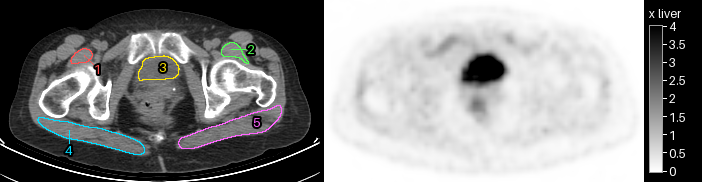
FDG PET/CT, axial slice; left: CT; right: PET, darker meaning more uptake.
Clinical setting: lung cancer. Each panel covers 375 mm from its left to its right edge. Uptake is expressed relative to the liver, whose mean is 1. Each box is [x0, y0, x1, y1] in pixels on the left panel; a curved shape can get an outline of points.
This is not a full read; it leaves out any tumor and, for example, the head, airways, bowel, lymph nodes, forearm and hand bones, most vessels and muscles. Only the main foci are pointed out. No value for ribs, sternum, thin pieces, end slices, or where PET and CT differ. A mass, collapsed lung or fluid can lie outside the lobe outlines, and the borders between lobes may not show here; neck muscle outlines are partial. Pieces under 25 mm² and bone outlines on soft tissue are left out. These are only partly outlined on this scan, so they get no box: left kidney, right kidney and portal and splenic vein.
Pelvic level.
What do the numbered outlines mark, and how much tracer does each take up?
1: right iliopsoas, mean uptake 0.8 times the liver's
2: left iliopsoas, mean uptake 0.6 times the liver's
3: urinary bladder, peak above 4 times the liver's mean, the top of the scale
4: right gluteus maximus, mean uptake 0.5 times the liver's
5: left gluteus maximus, mean uptake 0.5 times the liver's
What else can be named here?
Left femoral artery: [212, 38, 219, 46]
Right femoral artery: [92, 40, 99, 47]
Left femoral vein: [203, 40, 212, 49]
Right femoral vein: [99, 42, 106, 48]
Left acetabulum and ischium: [201, 68, 230, 118]; mean uptake 0.6 times the liver's
Left pubic bone: [158, 33, 187, 63]; mean uptake 0.7 times the liver's
Right acetabulum and ischium: [88, 81, 110, 120]; mean uptake 0.8 times the liver's
Right pubic bone: [128, 34, 153, 63]; mean uptake 0.9 times the liver's
Coccyx or lowest sacrum: [151, 132, 162, 142]
Left femur: [211, 60, 276, 106]; mean uptake 0.3 times the liver's
Right femur: [39, 66, 98, 117]; mean uptake 0.4 times the liver's
There is also increased uptake at [149, 101, 156, 107] (peak uptake 2.2 times the liver's mean).